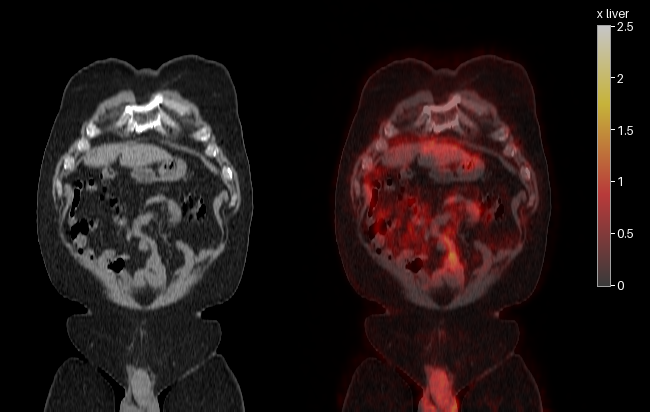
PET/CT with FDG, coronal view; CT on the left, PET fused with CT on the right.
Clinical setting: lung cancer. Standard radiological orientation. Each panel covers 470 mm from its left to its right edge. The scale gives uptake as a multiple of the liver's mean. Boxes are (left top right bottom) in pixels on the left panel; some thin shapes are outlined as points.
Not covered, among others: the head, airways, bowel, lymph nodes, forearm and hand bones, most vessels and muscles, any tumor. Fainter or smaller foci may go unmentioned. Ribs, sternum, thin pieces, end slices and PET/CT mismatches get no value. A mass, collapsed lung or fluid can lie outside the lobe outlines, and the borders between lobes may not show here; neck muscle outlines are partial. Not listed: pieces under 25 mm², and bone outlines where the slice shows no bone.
The plane lies in the front part of the trunk.
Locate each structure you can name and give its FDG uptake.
Outlined structures:
Liver: (83 144 172 168); here 0.5 times the whole liver's mean
Stomach with its contents: (131 159 185 183); about 0.4 x liver
Sternum: (131 97 160 133)
Right rib: (78 140 82 149)
Left rib: (214 147 217 152)